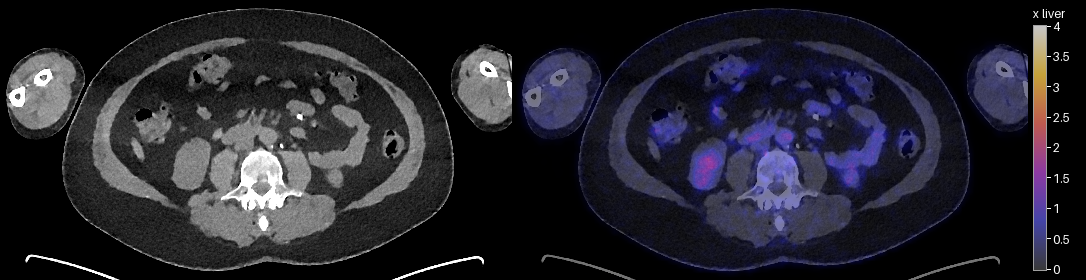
PET/CT with FDG, axial view; CT on the left, PET fused with CT on the right.
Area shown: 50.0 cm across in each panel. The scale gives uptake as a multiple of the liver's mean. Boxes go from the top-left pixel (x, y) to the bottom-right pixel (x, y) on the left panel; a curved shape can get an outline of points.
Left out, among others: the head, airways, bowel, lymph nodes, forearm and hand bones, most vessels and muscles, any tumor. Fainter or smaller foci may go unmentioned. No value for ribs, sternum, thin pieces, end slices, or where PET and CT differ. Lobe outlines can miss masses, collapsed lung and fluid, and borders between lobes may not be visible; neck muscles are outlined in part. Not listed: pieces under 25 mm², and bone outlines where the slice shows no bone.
Abdomen.
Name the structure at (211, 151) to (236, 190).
Right psoas, mean uptake 0.2 times the liver's.
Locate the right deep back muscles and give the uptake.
At (194, 201) to (257, 242); mean uptake 0.2 times the liver's.
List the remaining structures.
Left psoas: (283, 151) to (310, 188); mean uptake 0.1 times the liver's
Left deep back muscles: (271, 198) to (328, 240); mean uptake 0.2 times the liver's
Aorta: (259, 128) to (277, 144); mean uptake 1.0 times the liver's
Vertebrae (parts of two levels): (221, 151) to (300, 208) and (269, 198) to (274, 208) and (249, 200) to (254, 208) and (260, 217) to (267, 228); mean uptake 0.6 times the liver's
Liver: (132, 139) to (143, 159)
Left kidney: (327, 170) to (343, 187)
Right kidney: (172, 139) to (209, 188); mean uptake 1.0 times the liver's
Inferior vena cava: (236, 137) to (252, 147)